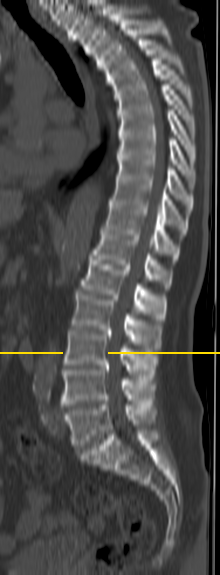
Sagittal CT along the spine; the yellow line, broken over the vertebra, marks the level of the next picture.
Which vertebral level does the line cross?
The line crosses the L3 vertebral body.
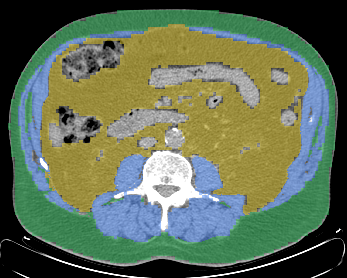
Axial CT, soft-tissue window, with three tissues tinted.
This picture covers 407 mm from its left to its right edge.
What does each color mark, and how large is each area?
Blue: skeletal muscle, 183 cm²
Yellow: visceral fat, 379 cm²
Green: subcutaneous fat, 261 cm²